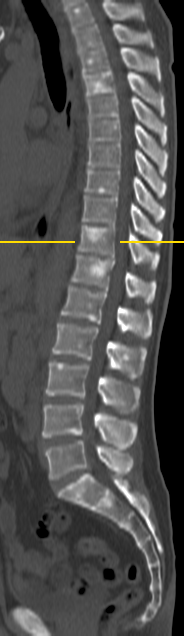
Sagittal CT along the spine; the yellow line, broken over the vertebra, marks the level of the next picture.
Level: T11.
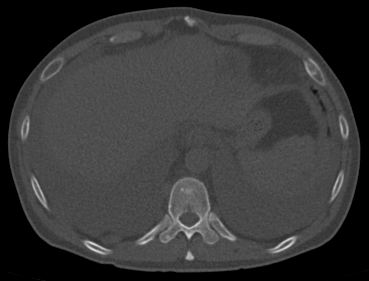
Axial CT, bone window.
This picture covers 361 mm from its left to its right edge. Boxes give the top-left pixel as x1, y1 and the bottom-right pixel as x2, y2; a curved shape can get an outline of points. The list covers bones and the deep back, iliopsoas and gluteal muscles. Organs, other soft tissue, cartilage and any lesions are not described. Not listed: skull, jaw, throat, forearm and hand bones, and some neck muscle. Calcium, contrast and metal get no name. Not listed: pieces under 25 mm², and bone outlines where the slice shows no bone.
Labeled structures:
Part of T10: x1=186 y1=251 x2=192 y2=260
T11 vertebra: x1=160 y1=178 x2=218 y2=243
Left 7th rib: x1=303 y1=57 x2=324 y2=84
Left 8th rib: x1=339 y1=114 x2=347 y2=138
Left 9th rib: x1=331 y1=170 x2=344 y2=201
Left 10th rib: x1=269 y1=236 x2=298 y2=252
Left 11th rib: x1=210 y1=213 x2=236 y2=241
Right 7th rib: x1=41 y1=57 x2=62 y2=79
Right 8th rib: x1=21 y1=116 x2=28 y2=138
Right 9th rib: x1=31 y1=174 x2=47 y2=207
Right 10th rib: x1=81 y1=240 x2=110 y2=253
Right 11th rib: x1=135 y1=215 x2=168 y2=244
Left deep back muscles: x1=194 y1=239 x2=248 y2=259
Right deep back muscles: x1=137 y1=237 x2=184 y2=258